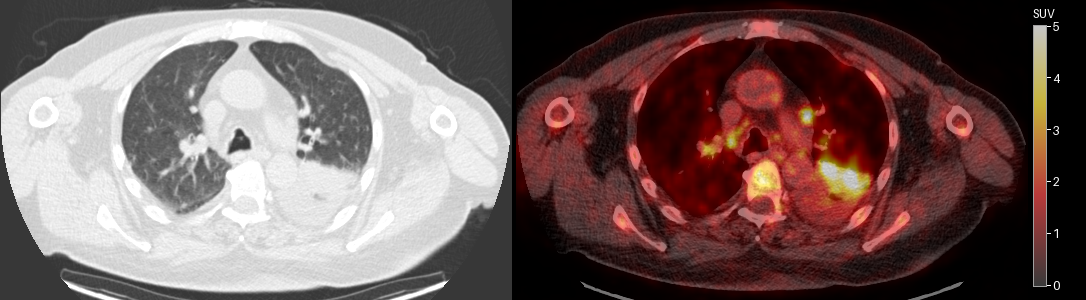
PET/CT with FDG, transverse slice (lung window); left: CT; right: fused PET/CT.
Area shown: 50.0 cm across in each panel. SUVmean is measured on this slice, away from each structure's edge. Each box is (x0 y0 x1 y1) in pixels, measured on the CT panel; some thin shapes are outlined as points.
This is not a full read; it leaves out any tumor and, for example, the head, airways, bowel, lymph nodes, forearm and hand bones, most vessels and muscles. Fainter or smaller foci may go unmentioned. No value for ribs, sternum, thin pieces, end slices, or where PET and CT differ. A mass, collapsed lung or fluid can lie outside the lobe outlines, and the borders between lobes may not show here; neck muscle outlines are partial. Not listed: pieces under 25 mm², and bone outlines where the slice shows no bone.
Chest.
| Structure | Location | Uptake |
|---|---|---|
| right lower lobe | (175 188 222 214) | - |
| left upper lobe | (249 40 371 179) and (313 193 325 200) | SUVmean about 0.8 |
| right upper lobe | (121 40 237 211) | SUVmean about 0.8 away from the focus |
| aorta | (221 69 265 110) and (266 154 297 187) | SUVmean about 1.6 |
| pulmonary artery | (278 134 288 140) | - |
| left deep back muscles | (248 223 285 247) | SUVmean about 1.0 |
| right deep back muscles | (200 218 237 244) | SUVmean about 0.8 |
| left humerus | (430 105 456 136) | SUVmean about 1.4 |
| right humerus | (29 97 58 127) | SUVmean about 1.4 |
| left scapula | outline 387,211 392,214 393,218 386,226 354,250 347,247 350,242 370,231 | - |
| right scapula | outline 102,205 124,233 137,242 147,243 149,247 145,250 117,230 103,226 97,219 | SUVmean about 1.8 |
| sternum | (230 20 264 37) | - |
| vertebra | (222 162 271 225) | SUVmean about 3.2 |
| right ribs | (161 39 187 56) and (119 86 130 111) and (115 146 123 168) and (126 180 140 196) and (206 204 220 213) and (146 206 170 222) | - |
| left ribs | (350 71 367 94) and (373 121 380 150) and (361 169 373 190) and (327 206 354 230) | - |
There is a focus of increased uptake in the chest, left of the midline, next to the left upper lobe (peak over SUV 5, where the scale ends), at (303 157 352 196). Focal uptake in the chest, left of the midline, next to the left upper lobe, at (285 109 297 122): peak over SUV 5, where the scale ends. Focal uptake in the chest, right of the midline, next to the right upper lobe, at (211 136 219 146): peak SUV 4.6 in this picture. There is a focus of increased uptake in the right upper lobe (peak SUV 3.5 in this picture), at (189 147 195 152).